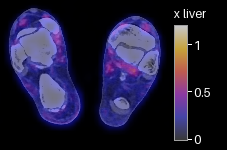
FDG PET/CT, axial view; fused image.
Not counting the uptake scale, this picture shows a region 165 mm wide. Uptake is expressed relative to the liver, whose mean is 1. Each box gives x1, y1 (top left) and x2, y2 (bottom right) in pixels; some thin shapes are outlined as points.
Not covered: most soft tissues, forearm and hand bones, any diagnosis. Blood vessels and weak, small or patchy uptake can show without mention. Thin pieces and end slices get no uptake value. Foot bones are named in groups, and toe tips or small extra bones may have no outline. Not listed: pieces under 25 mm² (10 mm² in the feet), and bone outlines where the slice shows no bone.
The slice passes through the ankles or feet.
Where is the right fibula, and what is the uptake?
At x1=11 y1=43 x2=29 y2=71; mean uptake 0.1 times the liver's.
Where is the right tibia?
Outline 43,17 55,21 58,26 55,36 51,36 42,27 36,27 17,37 19,31 23,28 33,28 39,23 39,18.
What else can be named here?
Left tibia: x1=109 y1=24 x2=155 y2=51; mean uptake 0.1 times the liver's
Right tarsal bones: x1=17 y1=28 x2=55 y2=68 and x1=39 y1=74 x2=64 y2=111; mean uptake 0.1 times the liver's
Left fibula: x1=137 y1=49 x2=158 y2=74; mean uptake 0.1 times the liver's
Left tarsal bones: x1=116 y1=44 x2=147 y2=68 and x1=114 y1=98 x2=128 y2=109; mean uptake 0.1 times the liver's